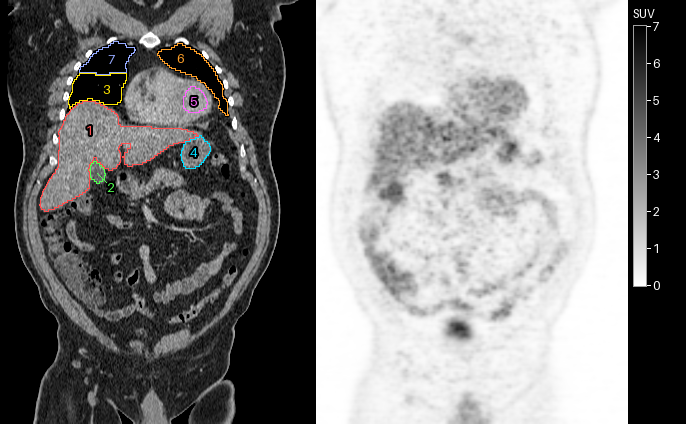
PET/CT with FDG, coronal slice; CT on the left, PET in inverted gray scale on the right.
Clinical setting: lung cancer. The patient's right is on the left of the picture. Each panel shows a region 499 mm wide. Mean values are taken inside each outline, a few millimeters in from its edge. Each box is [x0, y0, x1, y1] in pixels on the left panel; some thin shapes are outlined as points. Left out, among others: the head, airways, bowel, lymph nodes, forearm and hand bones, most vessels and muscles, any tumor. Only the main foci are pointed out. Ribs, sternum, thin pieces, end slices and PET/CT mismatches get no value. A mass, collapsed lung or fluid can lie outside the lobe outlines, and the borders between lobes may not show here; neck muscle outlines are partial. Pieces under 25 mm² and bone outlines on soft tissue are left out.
The plane lies in the middle of the trunk.
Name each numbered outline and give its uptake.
1: liver, SUVmean 2.7 away from the foci
2: gallbladder, SUVmean 1.3
3: right middle lobe, SUVmean 0.4
4: stomach, SUVmean 2.8; within 1 cm of its outline or inside it: peak SUV 5.4 in this picture
5: left ventricle, SUVmean 2.5
6: left upper lobe, SUVmean 0.5
7: right upper lobe, SUVmean 0.6
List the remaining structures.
Pancreas: [130, 169, 184, 198]; SUVmean 1.4
Myocardium: [169, 79, 212, 121]; SUVmean 2.5
Right atrium: [122, 81, 142, 121]; SUVmean 1.4
Right ventricle: [140, 69, 187, 127]; SUVmean 2.0
Portal and splenic vein: [122, 144, 129, 147]
Sternum: [140, 32, 158, 48]
Right ribs: [108, 38, 115, 42] and [86, 51, 91, 57] and [74, 62, 79, 70] and [68, 77, 72, 83] and [63, 92, 67, 100] and [60, 111, 64, 119] and [53, 135, 56, 143] and [49, 158, 56, 164]
Left ribs: [175, 38, 187, 44] and [202, 51, 207, 59] and [214, 66, 220, 72] and [223, 81, 227, 89] and [228, 98, 232, 104] and [232, 118, 235, 128] and [240, 144, 243, 157]
Focal uptake in the liver, at [71, 184, 84, 196]: peak SUV 4.7 in this picture. A focus of increased uptake lies in the liver, at [65, 195, 68, 196]; peak SUV 4.3 in this picture.
There is also increased uptake at [134, 323, 151, 337] (peak SUV 5.8 in this picture).